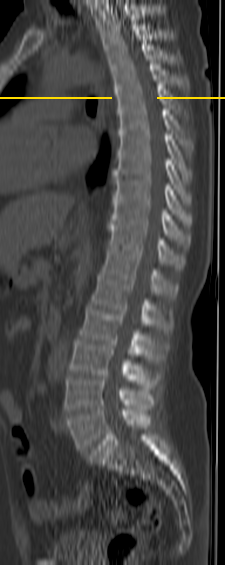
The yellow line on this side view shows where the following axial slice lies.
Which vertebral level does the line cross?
The line crosses the T5 vertebral body.
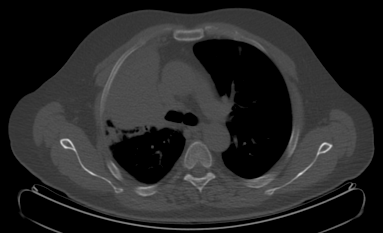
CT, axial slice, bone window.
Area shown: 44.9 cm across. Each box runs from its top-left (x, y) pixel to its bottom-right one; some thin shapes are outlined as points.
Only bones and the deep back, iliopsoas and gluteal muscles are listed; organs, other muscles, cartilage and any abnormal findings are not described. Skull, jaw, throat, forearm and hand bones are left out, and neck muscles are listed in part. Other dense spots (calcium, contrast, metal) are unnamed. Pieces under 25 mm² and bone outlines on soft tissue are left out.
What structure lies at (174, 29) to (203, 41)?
Sternum.
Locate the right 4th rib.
At (108, 161) to (121, 180).
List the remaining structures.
Right 3rd rib: outline (134, 46) (136, 48) (122, 61) (112, 78) (101, 112) (100, 103) (108, 78) (122, 55)
Left 3rd rib: (235, 34) to (265, 51)
Right deep back muscles: (168, 183) to (197, 203)
T5 vertebra: (184, 142) to (211, 168) and (184, 173) to (214, 190)
Right scapula: outline (63, 138) (67, 138) (72, 142) (81, 163) (87, 169) (107, 179) (114, 186) (121, 188) (122, 190) (116, 192) (107, 181) (85, 170) (80, 164) (75, 152) (71, 149) (66, 149) (61, 145) (60, 140)
Left scapula: outline (323, 142) (329, 143) (331, 147) (319, 154) (303, 173) (272, 193) (266, 193) (270, 188) (285, 184) (303, 170) (314, 159) (319, 146)
Right 5th rib: (136, 186) to (156, 195)
Left 5th rib: (243, 174) to (272, 187)
Left deep back muscles: (205, 182) to (231, 201)
Left 4th rib: (288, 127) to (298, 156)